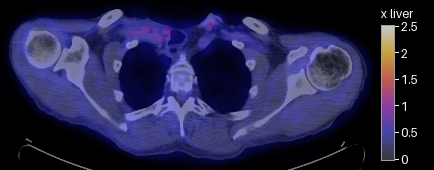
[18F]FDG PET/CT, axial view; PET fused with CT.
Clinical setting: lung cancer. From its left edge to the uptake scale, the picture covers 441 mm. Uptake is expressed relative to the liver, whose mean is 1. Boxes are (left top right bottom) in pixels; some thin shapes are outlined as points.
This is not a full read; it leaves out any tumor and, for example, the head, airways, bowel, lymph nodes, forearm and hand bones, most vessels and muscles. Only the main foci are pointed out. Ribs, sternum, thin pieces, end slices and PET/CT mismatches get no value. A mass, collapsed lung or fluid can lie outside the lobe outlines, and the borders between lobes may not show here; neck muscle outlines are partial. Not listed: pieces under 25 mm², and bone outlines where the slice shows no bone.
Level of the thoracic inlet.
[{"structure": "left upper lobe", "location": "(192 41 249 111)", "uptake": "mean uptake 0.2 times the liver's"}, {"structure": "right upper lobe", "location": "(121 46 168 107)", "uptake": "mean uptake 0.2 times the liver's"}, {"structure": "left deep back muscles", "location": "(185 113 208 136)", "uptake": "mean uptake 0.4 times the liver's"}, {"structure": "right deep back muscles", "location": "(154 111 178 136)", "uptake": "mean uptake 0.4 times the liver's"}, {"structure": "left clavicle", "location": "(243 17 266 32)"}, {"structure": "right clavicle", "location": "(100 10 121 25)"}, {"structure": "left humerus", "location": "(306 46 351 89)", "uptake": "mean uptake 0.1 times the liver's"}, {"structure": "right humerus", "location": "(24 29 61 68)", "uptake": "mean uptake 0.1 times the liver's"}, {"structure": "left scapula", "location": "outline 301,47 306,49 303,58 304,72 316,90 287,103 264,123 235,138 240,129 265,118 280,105 292,69 288,61 289,55", "uptake": "mean uptake 0.2 times the liver's"}, {"structure": "right scapula", "location": "outline 74,36 81,38 87,46 84,73 86,92 116,121 124,123 125,129 109,122 75,84 53,72 52,68 66,42", "uptake": "mean uptake 0.2 times the liver's"}, {"structure": "vertebrae (parts of three levels)", "location": "(171 58 191 72) and (170 75 192 91) and outline 169,97 172,97 180,108 192,98 203,113 202,116 192,110 188,111 181,123 181,134 180,120 172,110 161,115 156,114 160,107 168,102", "uptake": "mean uptake 0.4 times the liver's"}, {"structure": "right ribs", "location": "(126 40 137 48) and (113 60 121 71) and (113 91 122 101) and outline 163,97 165,98 163,103 154,112 131,120 125,121 123,119 125,114 146,107 151,108"}, {"structure": "left ribs", "location": "(232 40 243 48) and (246 59 255 70) and (249 86 258 97) and (196 98 208 111) and (230 110 251 119)"}]